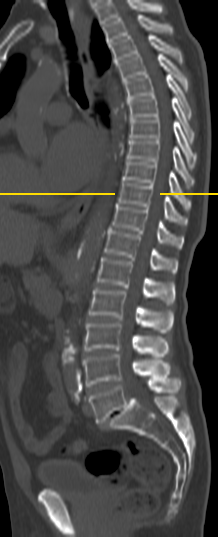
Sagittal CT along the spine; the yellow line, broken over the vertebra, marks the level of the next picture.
Level: T10.
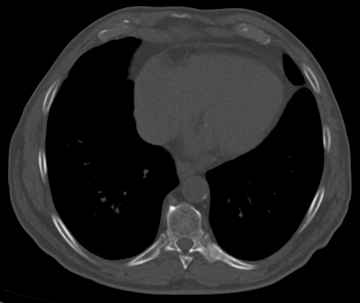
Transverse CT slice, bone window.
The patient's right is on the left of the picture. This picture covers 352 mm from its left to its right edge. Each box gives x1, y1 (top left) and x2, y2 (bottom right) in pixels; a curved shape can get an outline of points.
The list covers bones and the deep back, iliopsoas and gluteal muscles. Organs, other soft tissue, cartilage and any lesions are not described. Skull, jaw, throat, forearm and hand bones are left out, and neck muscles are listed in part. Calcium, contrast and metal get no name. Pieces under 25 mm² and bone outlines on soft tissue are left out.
Anatomy:
- Part of T9: x1=179 y1=254 x2=192 y2=267
- T10: x1=165 y1=204 x2=213 y2=261
- Left rib 7: x1=304 y1=65 x2=320 y2=93
- Left rib 8: x1=324 y1=127 x2=329 y2=152
- Left rib 9: x1=299 y1=188 x2=323 y2=232
- Left rib 10: outline 205,235 228,256 253,267 242,269 216,259 203,242
- Right rib 7: x1=42 y1=82 x2=56 y2=113
- Right rib 8: x1=39 y1=151 x2=46 y2=183
- Right rib 9: outline 53,214 64,225 79,249 95,263 83,257 63,238 54,223
- Right rib 10: outline 163,234 166,242 153,258 143,263 128,264 155,244
- Left paraspinal muscles: x1=190 y1=258 x2=236 y2=281
- Right paraspinal muscles: x1=134 y1=258 x2=181 y2=278